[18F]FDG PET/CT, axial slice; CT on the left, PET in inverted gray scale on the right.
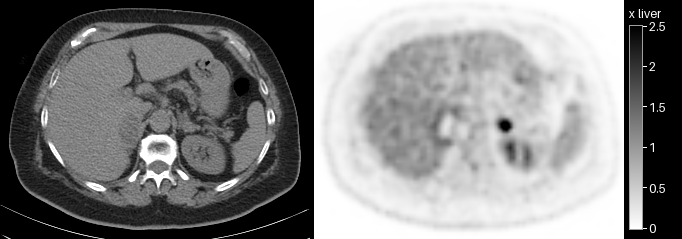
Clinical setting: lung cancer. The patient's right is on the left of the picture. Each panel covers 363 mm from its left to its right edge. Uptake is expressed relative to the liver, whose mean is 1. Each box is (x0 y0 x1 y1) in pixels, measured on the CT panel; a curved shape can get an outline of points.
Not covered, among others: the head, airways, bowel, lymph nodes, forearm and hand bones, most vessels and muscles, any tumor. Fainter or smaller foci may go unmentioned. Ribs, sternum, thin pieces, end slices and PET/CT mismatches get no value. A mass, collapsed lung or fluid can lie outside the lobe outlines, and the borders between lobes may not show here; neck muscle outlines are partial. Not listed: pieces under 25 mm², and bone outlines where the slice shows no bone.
Abdomen.
Left adrenal gland, (179 115 194 132), overlapped by the focus. Left kidney (181 135 224 174): mean uptake 1.2 times the liver's. Liver, (49 33 212 180) and (138 84 150 92), here 1.0 times the whole liver's mean. The pancreas is at (167 80 199 104) and (223 130 232 138). Spleen, (232 101 265 173), mean uptake 0.8 times the liver's. The stomach is at (188 57 230 116), mean uptake 0.9 times the liver's. Aorta, (149 110 169 132), mean uptake 0.7 times the liver's. Inferior vena cava at (129 102 149 120). Portal and splenic vein: (120 88 132 96). The left deep back muscles are at (162 182 207 204), mean uptake 0.3 times the liver's. Right deep back muscles (108 182 154 204): mean uptake 0.3 times the liver's. The vertebrae (parts of two levels) are at (144 135 172 146) and (141 147 175 164) and (140 170 175 187). Right ribs: (50 70 58 86) and (41 107 46 125) and (49 142 63 165) and (128 170 139 180) and (86 182 104 191). Left ribs at (260 80 267 93) and (268 110 274 123) and (258 142 269 162) and (176 169 188 179) and (216 179 237 190).
A focus of increased uptake lies over the left adrenal gland, at (186 120 196 130); peak over 2.5 x liver, where the scale ends.